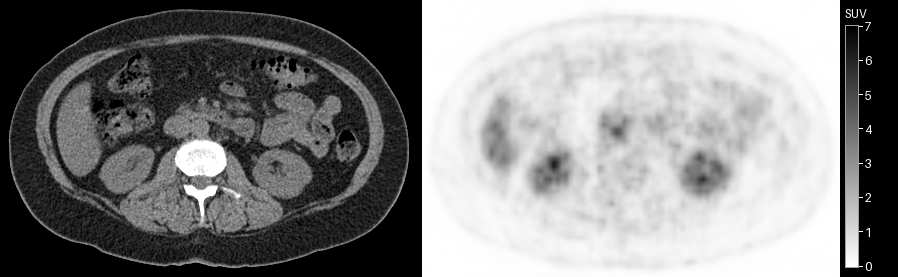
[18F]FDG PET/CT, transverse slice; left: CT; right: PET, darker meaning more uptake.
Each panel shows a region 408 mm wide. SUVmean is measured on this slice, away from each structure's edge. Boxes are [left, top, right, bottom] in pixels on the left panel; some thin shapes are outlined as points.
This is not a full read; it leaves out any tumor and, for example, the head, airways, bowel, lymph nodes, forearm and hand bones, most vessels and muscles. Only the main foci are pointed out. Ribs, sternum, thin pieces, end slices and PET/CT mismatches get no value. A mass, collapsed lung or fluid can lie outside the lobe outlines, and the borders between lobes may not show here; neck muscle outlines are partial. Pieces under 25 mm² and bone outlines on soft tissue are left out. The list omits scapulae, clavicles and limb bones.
Abdomen.
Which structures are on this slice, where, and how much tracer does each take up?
| Structure | Location | Uptake |
|---|---|---|
| left kidney | [253, 149, 312, 198] | SUVmean 3.4 |
| right kidney | [100, 145, 153, 193] | SUVmean 3.2 |
| liver | [56, 82, 101, 176] | SUVmean 2.5 |
| pancreas | [179, 105, 189, 111] | - |
| aorta | [191, 119, 209, 136] | SUVmean 3.3 |
| inferior vena cava | [173, 123, 190, 138] | - |
| left deep back muscles | [207, 195, 275, 230] | SUVmean 0.8 |
| right deep back muscles | [125, 195, 196, 230] | SUVmean 0.9 |
| left psoas | [228, 155, 247, 185] | SUVmean 0.7 |
| right psoas | [156, 151, 175, 182] | SUVmean 1.1 |
| vertebra | [176, 142, 226, 174] and [185, 186, 216, 214] | - |
On PET there is increased uptake at [275, 175, 285, 184], in or next to the left kidney (peak SUV 5.7 in this picture). Increased uptake in or close to the right kidney lies at [127, 157, 137, 171]; peak SUV 6.2 in this picture.